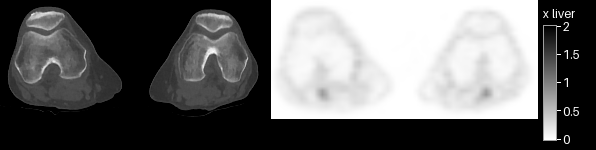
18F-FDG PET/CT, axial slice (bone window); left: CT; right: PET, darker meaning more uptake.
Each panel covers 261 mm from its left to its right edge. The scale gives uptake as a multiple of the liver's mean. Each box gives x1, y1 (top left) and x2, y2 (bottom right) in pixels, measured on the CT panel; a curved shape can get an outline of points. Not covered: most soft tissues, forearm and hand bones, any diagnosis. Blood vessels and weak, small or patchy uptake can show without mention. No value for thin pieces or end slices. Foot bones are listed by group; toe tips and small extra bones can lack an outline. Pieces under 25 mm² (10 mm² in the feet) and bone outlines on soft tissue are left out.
Level of the knees.
The left femur is at x1=178 y1=30 x2=248 y2=83, mean uptake 0.1 times the liver's. The right femur is at x1=15 y1=27 x2=86 y2=83, mean uptake 0.1 times the liver's. The left patella is at x1=196 y1=12 x2=232 y2=32, mean uptake 0.1 times the liver's. The right patella is at x1=26 y1=10 x2=63 y2=31, mean uptake 0.1 times the liver's.